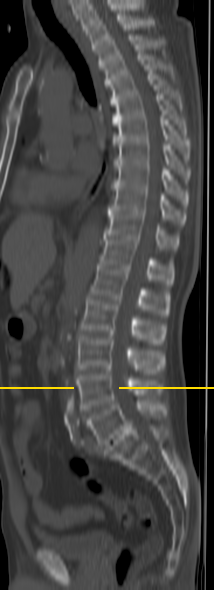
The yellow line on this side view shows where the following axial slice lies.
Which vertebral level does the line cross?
The line crosses the L4 vertebral body.
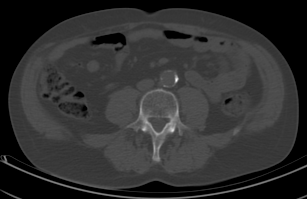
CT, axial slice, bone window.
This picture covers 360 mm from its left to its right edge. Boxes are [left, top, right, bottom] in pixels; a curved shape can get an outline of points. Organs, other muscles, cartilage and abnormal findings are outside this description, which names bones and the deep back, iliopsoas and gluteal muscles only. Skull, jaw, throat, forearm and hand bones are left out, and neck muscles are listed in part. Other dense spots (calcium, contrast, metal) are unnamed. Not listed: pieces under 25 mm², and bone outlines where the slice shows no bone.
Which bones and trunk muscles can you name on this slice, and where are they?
On this slice:
- L4: outline 156,89 174,95 178,118 187,127 175,127 166,135 158,149 158,161 153,159 151,135 140,128 135,130 127,127 138,118 142,97
- Left paraspinal muscles: [163, 136, 209, 171]
- Right paraspinal muscles: [106, 134, 151, 171]
- Left psoas muscle: [180, 88, 206, 126]
- Right psoas muscle: [108, 89, 136, 123]